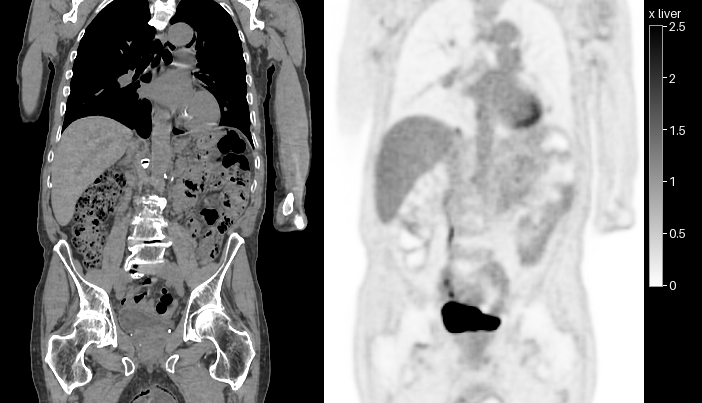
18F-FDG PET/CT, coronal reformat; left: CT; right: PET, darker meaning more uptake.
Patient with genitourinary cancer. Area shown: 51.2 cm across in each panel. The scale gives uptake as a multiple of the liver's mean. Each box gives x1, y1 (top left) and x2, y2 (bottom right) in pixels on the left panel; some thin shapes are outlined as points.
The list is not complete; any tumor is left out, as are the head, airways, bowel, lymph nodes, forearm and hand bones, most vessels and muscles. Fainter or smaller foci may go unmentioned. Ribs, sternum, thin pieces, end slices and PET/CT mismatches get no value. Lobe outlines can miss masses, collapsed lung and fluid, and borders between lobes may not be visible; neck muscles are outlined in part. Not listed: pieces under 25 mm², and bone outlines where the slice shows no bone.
The plane lies in the middle of the trunk.
| Structure | Location | Uptake |
|---|---|---|
| urinary bladder | x1=119 y1=308 x2=173 y2=333 | peak above 2.5 times the liver's mean, the top of the scale |
| liver | x1=51 y1=117 x2=132 y2=226 | mean uptake on this slice 1.0 times the whole liver's mean |
| left lower lobe | outline 229,123 230,125 237,125 248,130 249,135 251,136 251,144 247,140 246,136 239,129 234,128 233,126 220,125 228,125 and x1=174 y1=130 x2=180 y2=134 | - |
| right lower lobe | x1=62 y1=64 x2=150 y2=138 and x1=151 y1=44 x2=161 y2=52 and x1=142 y1=78 x2=147 y2=81 | mean uptake 0.2 times the liver's |
| left upper lobe | x1=169 y1=0 x2=248 y2=129 | mean uptake 0.2 times the liver's |
| right upper lobe | x1=73 y1=0 x2=157 y2=72 | mean uptake 0.2 times the liver's |
| pancreas | x1=176 y1=158 x2=186 y2=172 | mean uptake 0.7 times the liver's |
| stomach | x1=196 y1=133 x2=219 y2=150 and x1=175 y1=141 x2=188 y2=153 | mean uptake 0.7 times the liver's |
| myocardium | outline 199,89 208,89 215,95 221,108 221,116 219,121 211,128 190,129 181,124 179,121 180,116 185,117 192,123 206,123 214,115 214,107 209,98 203,94 195,94 | mean uptake 1.1 times the liver's |
| left atrium | x1=149 y1=73 x2=193 y2=112 | mean uptake 0.9 times the liver's |
| left ventricle | x1=181 y1=95 x2=213 y2=122 | mean uptake 1.2 times the liver's |
| aorta | x1=151 y1=114 x2=169 y2=194 and x1=169 y1=25 x2=192 y2=46 | mean uptake 0.9 times the liver's |
| left iliac artery | x1=171 y1=262 x2=182 y2=280 | - |
| right iliac artery | x1=114 y1=273 x2=121 y2=289 | - |
| left iliac vein | x1=158 y1=261 x2=184 y2=295 | mean uptake 0.9 times the liver's |
| right iliac vein | x1=116 y1=268 x2=124 y2=299 | - |
| inferior vena cava | x1=124 y1=138 x2=139 y2=168 and x1=130 y1=174 x2=137 y2=187 | - |
| pulmonary artery | x1=176 y1=50 x2=187 y2=63 | mean uptake 0.9 times the liver's |
| left gluteus medius | x1=232 y1=248 x2=254 y2=323 | mean uptake 0.2 times the liver's |
| right gluteus medius | x1=44 y1=255 x2=67 y2=336 | mean uptake 0.3 times the liver's |
| left gluteus minimus | outline 228,267 231,268 229,299 242,322 240,326 235,323 222,304 222,283 | mean uptake 0.3 times the liver's |
| right gluteus minimus | outline 66,271 71,274 77,284 79,307 71,323 64,327 60,333 55,333 56,328 62,324 71,304 71,293 | mean uptake 0.3 times the liver's |
| left iliopsoas | outline 173,224 177,224 183,230 186,230 191,239 193,255 199,268 215,264 225,249 225,258 222,266 215,273 212,273 208,279 203,280 196,286 190,286 179,270 173,250 173,237 170,232 | mean uptake 0.2 times the liver's |
| right iliopsoas | outline 118,221 123,221 126,224 123,250 117,273 109,289 104,289 81,276 79,271 76,270 75,264 79,264 84,271 98,270 102,266 105,243 | mean uptake 0.2 times the liver's |
| left ilium and acetabulum | outline 232,233 239,234 244,242 240,243 221,281 219,296 220,304 224,308 223,313 207,313 199,317 198,320 196,318 192,320 191,327 197,331 201,338 199,340 185,340 183,339 183,324 187,317 187,308 192,292 199,284 208,280 223,266 228,240 | mean uptake 0.3 times the liver's |
| left inferior pubic (ischiopubic) ramus and ischium | x1=166 y1=355 x2=178 y2=371 | mean uptake 0.4 times the liver's |
| right ilium and acetabulum | outline 59,240 64,240 66,243 73,267 78,271 79,275 86,281 100,287 108,296 109,308 116,331 116,346 111,343 101,345 101,340 104,336 104,325 100,320 91,317 80,317 78,284 60,256 53,250 | mean uptake 0.3 times the liver's |
| right inferior pubic (ischiopubic) ramus and ischium | x1=122 y1=358 x2=133 y2=374 | mean uptake 0.3 times the liver's |
| left femur | x1=195 y1=309 x2=254 y2=390 | mean uptake 0.1 times the liver's |
| right femur | x1=45 y1=315 x2=105 y2=393 | mean uptake 0.1 times the liver's |
| left humerus | x1=283 y1=193 x2=292 y2=214 | mean uptake 0.2 times the liver's |
| left scapula | outline 238,0 257,0 255,17 258,21 263,22 262,28 256,27 252,30 249,9 | mean uptake 0.4 times the liver's |
| right scapula | x1=63 y1=0 x2=83 y2=22 | mean uptake 0.3 times the liver's |
| vertebrae (parts of six levels) | x1=154 y1=0 x2=174 y2=11 and x1=153 y1=9 x2=171 y2=24 and x1=157 y1=23 x2=164 y2=28 and x1=139 y1=201 x2=156 y2=219 and x1=134 y1=220 x2=161 y2=239 and x1=132 y1=243 x2=164 y2=263 | mean uptake 0.5 times the liver's |
| right ribs | x1=95 y1=0 x2=112 y2=12 and x1=150 y1=4 x2=152 y2=12 and x1=78 y1=29 x2=84 y2=40 and x1=70 y1=51 x2=75 y2=61 and x1=66 y1=70 x2=72 y2=78 and x1=63 y1=86 x2=69 y2=96 and x1=61 y1=103 x2=65 y2=115 and x1=56 y1=126 x2=61 y2=140 and x1=49 y1=151 x2=52 y2=162 and x1=47 y1=176 x2=51 y2=187 | - |
| left ribs | x1=221 y1=3 x2=233 y2=15 and x1=239 y1=31 x2=244 y2=41 and x1=244 y1=53 x2=248 y2=62 and x1=246 y1=75 x2=250 y2=85 and x1=246 y1=94 x2=251 y2=105 and x1=250 y1=111 x2=255 y2=125 and x1=252 y1=133 x2=257 y2=147 and x1=255 y1=157 x2=258 y2=168 and x1=251 y1=180 x2=256 y2=191 | - |